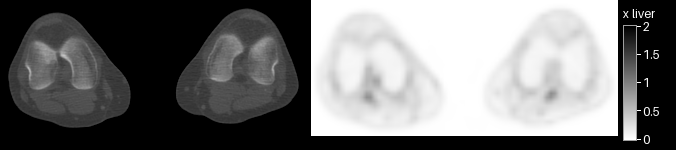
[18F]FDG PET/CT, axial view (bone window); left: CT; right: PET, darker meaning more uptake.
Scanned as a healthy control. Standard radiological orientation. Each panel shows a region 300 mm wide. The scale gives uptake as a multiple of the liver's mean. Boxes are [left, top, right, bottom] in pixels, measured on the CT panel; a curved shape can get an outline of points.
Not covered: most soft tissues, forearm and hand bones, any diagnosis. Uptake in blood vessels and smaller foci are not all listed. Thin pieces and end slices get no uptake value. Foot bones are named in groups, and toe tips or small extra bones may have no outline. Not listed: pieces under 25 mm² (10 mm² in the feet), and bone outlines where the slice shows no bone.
Knee region.
Left femur [206, 33, 278, 85]: mean uptake 0.1 times the liver's. Right femur, [24, 37, 97, 90], mean uptake 0.1 times the liver's.